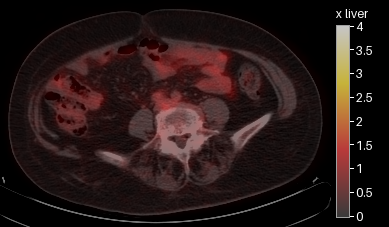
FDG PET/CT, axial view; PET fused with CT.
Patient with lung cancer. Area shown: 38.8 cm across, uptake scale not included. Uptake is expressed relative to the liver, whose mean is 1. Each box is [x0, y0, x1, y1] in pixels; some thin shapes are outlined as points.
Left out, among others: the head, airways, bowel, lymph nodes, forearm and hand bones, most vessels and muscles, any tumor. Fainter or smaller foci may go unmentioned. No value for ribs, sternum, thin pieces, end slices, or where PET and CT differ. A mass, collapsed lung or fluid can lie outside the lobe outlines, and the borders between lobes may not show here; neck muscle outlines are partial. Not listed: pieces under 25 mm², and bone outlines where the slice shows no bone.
Level of the iliac crests.
Structures:
Left common iliac artery: [171, 91, 180, 100]
Right common iliac artery: [152, 92, 162, 101]
Left common iliac vein: [163, 99, 173, 105]
Right common iliac vein: [153, 100, 164, 111]
Left deep back muscles: [191, 152, 231, 182]; mean uptake 0.2 times the liver's
Right deep back muscles: [133, 156, 182, 189]; mean uptake 0.2 times the liver's
Left psoas: [202, 99, 227, 125]; mean uptake 0.3 times the liver's
Right psoas: [130, 110, 152, 137]; mean uptake 0.2 times the liver's
Left ilium: outline 267,114 270,116 263,126 237,148 231,139 235,133
Right ilium: [103, 152, 125, 164]
Vertebra: outline 169,109 191,110 204,129 218,132 189,151 187,173 178,158 163,150 168,143 144,147 156,135 157,115; mean uptake 0.5 times the liver's